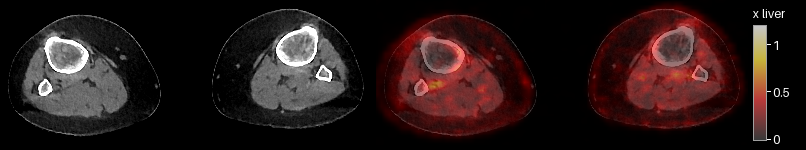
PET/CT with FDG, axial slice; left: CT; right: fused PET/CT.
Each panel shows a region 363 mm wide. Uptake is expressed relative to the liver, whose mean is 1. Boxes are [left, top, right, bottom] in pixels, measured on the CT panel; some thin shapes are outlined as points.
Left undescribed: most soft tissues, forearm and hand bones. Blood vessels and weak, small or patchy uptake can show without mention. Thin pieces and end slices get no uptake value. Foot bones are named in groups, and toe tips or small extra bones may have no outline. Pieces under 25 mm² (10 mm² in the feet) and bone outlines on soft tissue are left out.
Lower legs.
[{"structure": "left fibula", "location": "[316, 65, 332, 81]"}, {"structure": "right fibula", "location": "[38, 79, 51, 95]"}, {"structure": "left tibia", "location": "[276, 25, 318, 66]", "uptake": "mean uptake 0.1 times the liver's"}, {"structure": "right tibia", "location": "[44, 36, 88, 73]", "uptake": "mean uptake 0.2 times the liver's"}]